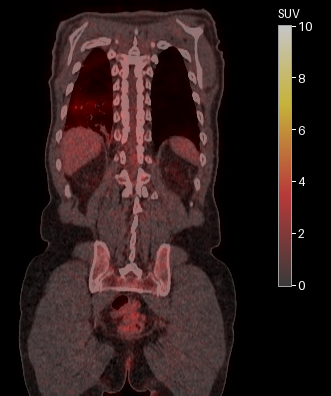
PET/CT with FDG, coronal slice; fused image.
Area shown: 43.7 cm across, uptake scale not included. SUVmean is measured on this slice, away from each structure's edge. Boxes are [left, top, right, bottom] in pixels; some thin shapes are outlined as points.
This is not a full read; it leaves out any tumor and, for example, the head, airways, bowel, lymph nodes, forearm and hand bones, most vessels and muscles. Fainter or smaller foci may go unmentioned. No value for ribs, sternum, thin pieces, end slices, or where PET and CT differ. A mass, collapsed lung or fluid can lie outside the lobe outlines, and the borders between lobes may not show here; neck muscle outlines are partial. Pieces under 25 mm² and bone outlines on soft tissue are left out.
The plane lies in the back part of the trunk.
Structures:
- Liver: [60, 128, 100, 174]; SUVmean 1.8
- Left lower lobe: [150, 47, 198, 145]; SUVmean 0.5
- Right lower lobe: [65, 60, 111, 138]; SUVmean 1.0
- Right upper lobe: [82, 49, 106, 65]
- Spleen: [169, 137, 198, 164]; SUVmean 1.6
- Left deep back muscles: [137, 201, 167, 264] and [138, 26, 155, 53]; SUVmean 0.8
- Right deep back muscles: [98, 191, 132, 266] and [114, 26, 132, 52]; SUVmean 0.8
- Left gluteus maximus: [147, 267, 223, 395]; SUVmean 0.6
- Right gluteus maximus: [31, 261, 109, 395]; SUVmean 0.5
- Left gluteus medius: [171, 246, 189, 266]; SUVmean 0.6
- Right gluteus medius: [74, 240, 92, 264]; SUVmean 0.6
- Left ilium: [154, 244, 169, 296]; SUVmean 1.7
- Right ilium: [88, 240, 108, 292]; SUVmean 1.6
- Sacrum: [100, 263, 158, 296]; SUVmean 1.6
- Left scapula: outline 180,23 189,28 201,28 201,33 196,41 197,61 201,68 201,87 197,82 194,38 185,31; SUVmean 0.9
- Right scapula: outline 83,24 84,27 75,41 70,61 68,63 70,36
- Vertebrae (parts of 14 levels): [133, 38, 136, 44] and [115, 39, 117, 42] and [150, 43, 153, 48] and [128, 45, 139, 55] and [117, 54, 148, 68] and [119, 68, 128, 78] and [134, 68, 144, 78] and [136, 79, 143, 93] and [121, 81, 127, 93] and [121, 96, 127, 113] and [137, 96, 143, 113] and [121, 111, 128, 125] and [137, 111, 143, 128] and [121, 128, 128, 142] and [136, 128, 142, 144] and [137, 146, 143, 162] and [119, 152, 124, 162] and [136, 169, 149, 194] and [115, 171, 130, 194] and [142, 186, 147, 196] and [122, 188, 125, 196] and [150, 191, 156, 198] and [133, 197, 142, 213] and [131, 216, 136, 232] and [129, 233, 134, 247] and [129, 248, 133, 260]; SUVmean 1.7
- Right ribs: [81, 38, 110, 52] and [107, 49, 115, 57] and [72, 64, 78, 74] and [112, 64, 118, 74] and [113, 81, 119, 89] and [65, 84, 71, 95] and [114, 96, 119, 104] and [61, 107, 66, 119] and [114, 111, 119, 121] and [56, 129, 61, 142] and [114, 129, 120, 140] and [114, 156, 117, 160] and [56, 160, 59, 170] and [65, 186, 69, 196]
- Left ribs: [158, 41, 167, 48] and [180, 51, 190, 61] and [150, 56, 157, 63] and [146, 68, 152, 76] and [189, 73, 195, 83] and [145, 79, 150, 89] and [192, 94, 198, 104] and [144, 94, 150, 104] and [145, 111, 150, 119] and [197, 113, 202, 125] and [144, 129, 150, 140] and [200, 133, 205, 144] and [200, 154, 205, 166] and [145, 158, 150, 162] and [195, 178, 199, 189]